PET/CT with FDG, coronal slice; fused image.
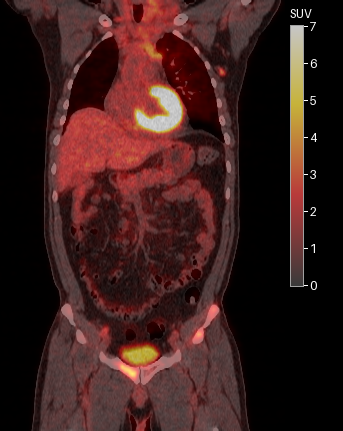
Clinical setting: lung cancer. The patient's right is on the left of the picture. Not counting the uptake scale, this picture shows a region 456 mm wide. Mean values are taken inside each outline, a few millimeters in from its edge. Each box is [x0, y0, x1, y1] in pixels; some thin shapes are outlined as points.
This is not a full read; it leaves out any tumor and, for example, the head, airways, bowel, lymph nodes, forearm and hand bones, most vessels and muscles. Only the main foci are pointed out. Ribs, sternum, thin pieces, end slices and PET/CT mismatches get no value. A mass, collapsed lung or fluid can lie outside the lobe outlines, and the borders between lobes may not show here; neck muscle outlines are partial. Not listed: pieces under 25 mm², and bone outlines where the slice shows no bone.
The plane lies in the middle of the trunk.
On this slice:
Urinary bladder: [121, 347, 156, 364]; peak SUV 5.5 in this picture
Gallbladder: [68, 171, 91, 186]; SUVmean about 2.0, similar to the liver
Liver: [56, 109, 170, 190]; SUVmean about 2.3
Left lower lobe: [190, 99, 223, 140]; SUVmean about 0.5, well below the liver
Right lower lobe: [66, 111, 70, 119]
Right middle lobe: [68, 82, 109, 111]; SUVmean about 0.6, well below the liver
Left upper lobe: [156, 34, 214, 117]; SUVmean about 1.3, below the liver
Right upper lobe: [73, 37, 117, 83]; SUVmean about 0.6, well below the liver
Pancreas: outline 144,169 157,169 172,178 176,178 176,181 170,185 165,185 164,183 156,185 152,181 147,181 138,189 138,192 134,193 131,200 124,201 129,206 129,209 124,209 121,207 123,197 120,194 120,184 132,174; SUVmean about 1.8, below the liver
Stomach: [162, 141, 194, 177]; SUVmean about 1.4, below the liver
Left thyroid lobe: [139, 6, 148, 29]
Right thyroid lobe: [126, 7, 131, 25] and [135, 24, 138, 27]
Myocardium: outline 161,88 175,92 183,109 180,132 173,138 158,138 148,134 140,125 139,114 137,113 137,111 141,112 148,125 160,133 169,133 175,128 177,111 173,99 166,95 151,95; SUVmean about 6.0, well above the liver
Right atrium: [104, 82, 134, 123]; SUVmean about 1.7, below the liver
Left ventricle: [137, 94, 176, 132]; SUVmean about 6.2, well above the liver
Right ventricle: [124, 112, 149, 136]; SUVmean about 2.8, above the liver
Aorta: [121, 51, 145, 100]; SUVmean about 1.9, below the liver
Left iliac artery: [172, 330, 177, 338]
Right iliac artery: [101, 326, 106, 334]
Left external iliac or femoral vein: [168, 334, 176, 348]
Right external iliac or femoral vein: [102, 334, 109, 349]
Portal and splenic vein: [145, 182, 152, 186]
Pulmonary artery: [139, 66, 154, 81]; SUVmean about 1.8, below the liver
Left gluteus minimus: [208, 335, 211, 340]
Left iliopsoas: [178, 307, 208, 353] and [190, 360, 205, 387]; SUVmean about 0.8
Right iliopsoas: [76, 317, 103, 353] and [73, 364, 89, 383]; SUVmean about 0.8
Left acetabulum and pubic bone: outline 176,350 179,350 179,361 159,368 147,380 147,383 142,383 141,367 153,364 162,356 172,358; SUVmean about 1.5
Left ilium: outline 212,305 216,305 217,307 216,314 203,328 201,340 199,342 193,342 194,335 199,328 203,327; SUVmean about 2.7
Right acetabulum and pubic bone: outline 99,352 102,352 108,360 118,358 120,362 129,367 137,367 138,381 135,383 118,368 109,366 104,361 101,361
Right ilium: [61, 304, 73, 325] and [76, 330, 84, 342]; SUVmean about 1.1
Left clavicle: [174, 15, 186, 25]
Right clavicle: [99, 15, 110, 27]; SUVmean about 1.4
Left femur: [212, 427, 217, 430]
Left humerus: [240, 0, 250, 5]
Right ribs: [102, 32, 111, 40] and [85, 51, 91, 57] and [73, 66, 78, 72] and [68, 81, 72, 89] and [63, 101, 68, 108] and [59, 116, 64, 125] and [54, 135, 58, 143] and [51, 163, 55, 173] and [52, 191, 56, 200]
Left ribs: [172, 32, 181, 38] and [194, 47, 197, 53] and [204, 62, 209, 68] and [211, 79, 214, 87] and [216, 99, 220, 108] and [219, 116, 224, 125] and [224, 133, 228, 143] and [226, 161, 230, 171] and [226, 189, 228, 198]
Focal uptake over the right pubic bone, at [121, 365, 134, 376]: peak SUV 4.9 in this picture. A focus of increased uptake lies in the chest, near the midline, next to the left upper lobe, at [140, 41, 161, 57]; peak SUV 4.1 in this picture. A focus of increased uptake lies in the lower neck, left of the midline, at [149, 0, 156, 10]; peak SUV 3.5 in this picture.